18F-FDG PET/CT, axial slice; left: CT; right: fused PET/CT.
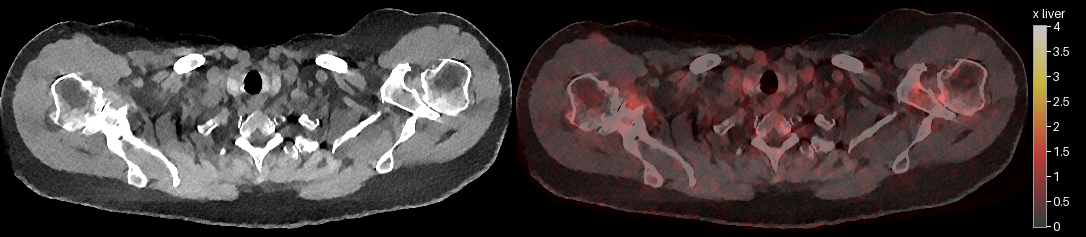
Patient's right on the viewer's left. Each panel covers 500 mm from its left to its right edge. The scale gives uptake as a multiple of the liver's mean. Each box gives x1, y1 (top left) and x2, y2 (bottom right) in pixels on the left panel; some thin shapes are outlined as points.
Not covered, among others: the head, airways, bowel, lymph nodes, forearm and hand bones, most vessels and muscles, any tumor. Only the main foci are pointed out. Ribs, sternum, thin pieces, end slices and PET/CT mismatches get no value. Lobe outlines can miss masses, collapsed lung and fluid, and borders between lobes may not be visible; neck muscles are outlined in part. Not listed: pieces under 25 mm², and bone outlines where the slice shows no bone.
Lower neck and top of the chest.
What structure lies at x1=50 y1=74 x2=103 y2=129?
Right humerus, mean uptake 0.4 times the liver's.
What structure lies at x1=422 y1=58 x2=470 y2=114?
Left humerus, mean uptake 0.4 times the liver's.
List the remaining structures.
Right clavicle: x1=176 y1=50 x2=211 y2=73; mean uptake 0.2 times the liver's
Right thyroid lobe: x1=227 y1=75 x2=241 y2=97
Right scapula: outline 104,101 112,110 126,104 126,134 133,143 154,150 174,167 177,172 175,188 166,167 145,155 139,156 139,165 148,183 146,186 132,185 129,183 129,163 109,148 106,136 102,132 87,134 81,131 81,127 95,119; mean uptake 0.4 times the liver's
Right rib: x1=197 y1=119 x2=215 y2=134
Left scapula: outline 404,61 410,63 410,69 404,75 404,85 408,89 417,89 424,102 441,112 441,116 435,120 422,117 415,124 412,135 390,152 392,169 378,174 375,172 376,163 393,146 405,122 403,112 388,108 384,103 382,89 391,70 and x1=333 y1=127 x2=366 y2=154; mean uptake 0.5 times the liver's
Right deep back muscles: x1=220 y1=152 x2=253 y2=178; mean uptake 0.2 times the liver's
Left clavicle: x1=310 y1=52 x2=344 y2=71; mean uptake 0.2 times the liver's
Left deep back muscles: x1=266 y1=152 x2=297 y2=180; mean uptake 0.3 times the liver's
Left ribs: x1=300 y1=115 x2=318 y2=129 and x1=275 y1=117 x2=282 y2=122 and x1=293 y1=136 x2=320 y2=151
Left thyroid lobe: x1=265 y1=74 x2=281 y2=94
Vertebrae (parts of two levels): x1=241 y1=113 x2=274 y2=135 and x1=270 y1=136 x2=281 y2=143 and outline 238,140 248,143 255,150 263,150 267,144 280,141 264,156 261,177 256,172 252,155 236,145 and x1=282 y1=144 x2=298 y2=157 and x1=219 y1=147 x2=229 y2=157; mean uptake 0.6 times the liver's